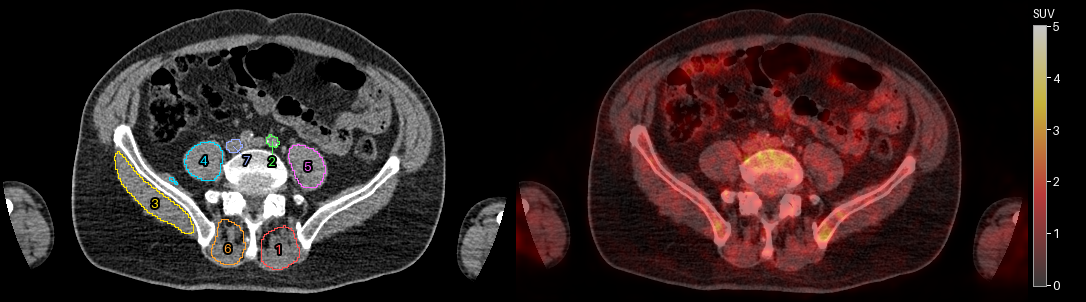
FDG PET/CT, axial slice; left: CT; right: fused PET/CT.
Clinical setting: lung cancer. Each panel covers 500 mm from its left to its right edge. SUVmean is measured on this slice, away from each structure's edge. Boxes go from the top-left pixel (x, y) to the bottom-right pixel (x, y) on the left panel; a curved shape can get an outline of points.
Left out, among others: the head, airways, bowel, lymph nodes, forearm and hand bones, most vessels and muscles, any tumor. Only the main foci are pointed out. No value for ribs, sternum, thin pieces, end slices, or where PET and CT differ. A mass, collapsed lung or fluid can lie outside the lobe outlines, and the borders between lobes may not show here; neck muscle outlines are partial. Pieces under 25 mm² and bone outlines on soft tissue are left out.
Pelvis.
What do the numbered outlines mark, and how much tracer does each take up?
1: left deep back muscles, SUVmean about 0.9
2: left common iliac artery
3: right gluteus medius, SUVmean about 0.8
4: right psoas and iliacus, SUVmean about 1.0
5: left psoas, SUVmean about 1.1
6: right deep back muscles, SUVmean about 1.0
7: right common iliac vein
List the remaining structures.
Right common iliac artery: (240, 130) to (253, 141)
Left common iliac vein: (244, 137) to (265, 147)
Left gluteus medius: outline (391, 179) (396, 182) (396, 189) (384, 209) (364, 223) (333, 237) (320, 238) (321, 228) (332, 217) (364, 201); SUVmean about 0.8
Left ilium: outline (392, 154) (399, 159) (396, 172) (367, 198) (324, 221) (308, 249) (304, 249) (298, 240) (298, 227) (302, 227) (323, 205) (365, 187); SUVmean about 1.8
Right ilium: outline (121, 124) (130, 127) (145, 166) (190, 197) (213, 224) (213, 237) (203, 249) (188, 211) (141, 175) (115, 143) (115, 128); SUVmean about 1.6
Vertebrae (parts of two levels): (224, 150) to (287, 184) and (206, 191) to (228, 213) and (266, 194) to (283, 215) and (294, 194) to (302, 203) and (229, 202) to (242, 213) and (264, 202) to (276, 216) and (246, 221) to (257, 257); SUVmean about 2.4